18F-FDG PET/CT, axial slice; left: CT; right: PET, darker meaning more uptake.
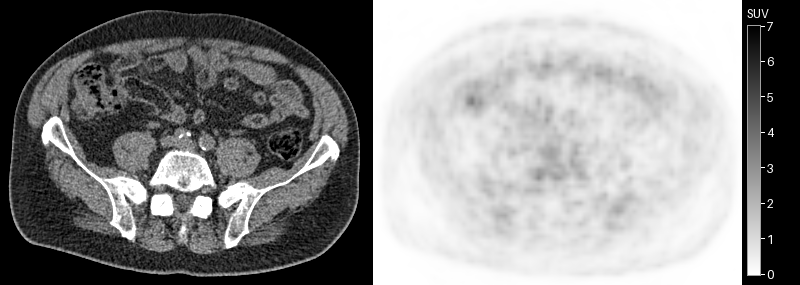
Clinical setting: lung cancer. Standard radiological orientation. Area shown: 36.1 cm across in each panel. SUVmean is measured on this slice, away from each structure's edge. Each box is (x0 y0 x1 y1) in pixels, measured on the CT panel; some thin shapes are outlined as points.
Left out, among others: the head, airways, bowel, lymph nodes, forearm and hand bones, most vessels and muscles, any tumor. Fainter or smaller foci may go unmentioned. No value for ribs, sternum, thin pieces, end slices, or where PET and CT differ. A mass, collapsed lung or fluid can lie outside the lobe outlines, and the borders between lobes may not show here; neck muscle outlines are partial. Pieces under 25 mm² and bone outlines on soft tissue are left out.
Pelvic level.
Outlined structures:
Left common iliac artery: (199 134 215 150)
Right common iliac artery: (175 128 189 139)
Left iliac vein: (176 139 197 150)
Right iliac vein: (159 136 175 147)
Left paraspinal muscles: (190 220 220 252); mean SUV 0.8
Right paraspinal muscles: (139 214 177 250); mean SUV 0.9
Left gluteus maximus: (251 223 284 241); mean SUV 0.7
Right gluteus maximus: (71 211 109 233); mean SUV 0.7
Left gluteus medius: (253 162 331 224); mean SUV 0.8
Right gluteus medius: (45 148 110 215); mean SUV 0.9
Left psoas muscle: (216 139 257 176); mean SUV 1.0
Left iliacus muscle: outline 312,145 314,148 309,158 291,175 266,184 251,184 248,181 267,169 291,165; mean SUV 0.7
Right psoas muscle: (114 132 154 171); mean SUV 1.1
Right iliacus muscle: (79 151 118 175)
Left iliac bone: outline 325,134 337,145 337,158 328,158 286,184 267,190 250,211 247,232 237,244 225,247 225,231 231,214 242,201 245,185 260,189 289,179 312,156; mean SUV 1.3
Right iliac bone: outline 53,116 61,120 70,145 85,165 105,179 124,177 121,188 134,219 134,241 122,236 121,231 111,224 113,205 107,189 66,151 49,139 47,142 42,139 42,129; mean SUV 1.3
Sacrum: (122 177 147 204) and (218 183 243 207) and (201 197 210 207) and (151 196 161 204); mean SUV 1.4
Vertebra: (151 151 212 190) and (155 200 172 215) and (191 202 204 218); mean SUV 1.9